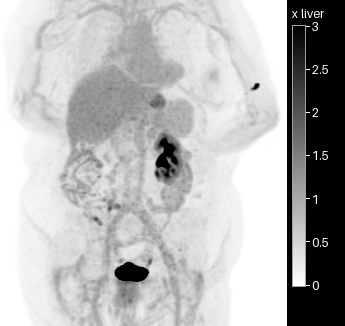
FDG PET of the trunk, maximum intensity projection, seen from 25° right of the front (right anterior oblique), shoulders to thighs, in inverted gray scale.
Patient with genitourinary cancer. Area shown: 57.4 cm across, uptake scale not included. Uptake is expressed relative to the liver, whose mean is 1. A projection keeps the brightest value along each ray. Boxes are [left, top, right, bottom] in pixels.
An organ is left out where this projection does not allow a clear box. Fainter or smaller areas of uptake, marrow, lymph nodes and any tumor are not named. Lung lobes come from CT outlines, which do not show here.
[{"structure": "liver", "location": "[65, 66, 163, 152]", "uptake": "around 1.2 on the scale as projected"}, {"structure": "left kidney", "location": "[152, 130, 186, 190]", "uptake": "peak above the display maximum of 3 x liver"}, {"structure": "bladder", "location": "[112, 262, 150, 285]", "uptake": "peak above the display maximum of 3 x liver"}]
There is a focus of increased uptake in or next to an arm or hand (peak above the display maximum of 3 x liver), at [251, 82, 259, 89].